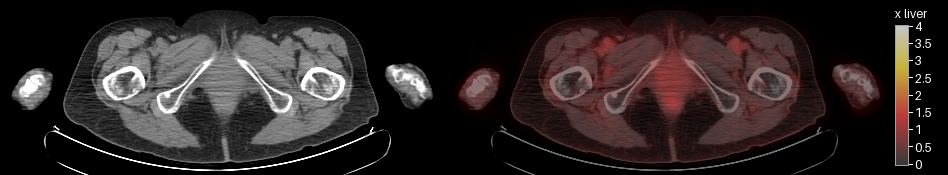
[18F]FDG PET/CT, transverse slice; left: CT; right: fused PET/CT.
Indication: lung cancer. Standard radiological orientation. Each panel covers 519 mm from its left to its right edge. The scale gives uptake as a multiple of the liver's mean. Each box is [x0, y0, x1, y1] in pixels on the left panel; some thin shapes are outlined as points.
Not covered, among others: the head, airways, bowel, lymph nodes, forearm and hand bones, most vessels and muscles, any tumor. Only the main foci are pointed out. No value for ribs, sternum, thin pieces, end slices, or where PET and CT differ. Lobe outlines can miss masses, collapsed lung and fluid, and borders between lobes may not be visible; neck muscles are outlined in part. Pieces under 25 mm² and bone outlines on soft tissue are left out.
Pelvic level.
| Structure | Location | Uptake |
|---|---|---|
| left gluteus maximus | [255, 105, 340, 145] | mean uptake 0.3 times the liver's |
| right gluteus maximus | [115, 105, 196, 146] | mean uptake 0.3 times the liver's |
| left iliopsoas | [300, 52, 314, 67] | - |
| right iliopsoas | [133, 52, 148, 67] | - |
| left inferior pubic (ischiopubic) ramus and ischium | outline 233,54 252,66 267,85 291,96 292,101 286,111 278,113 271,108 264,91 233,59 | mean uptake 0.2 times the liver's |
| right inferior pubic (ischiopubic) ramus and ischium | outline 212,56 214,59 181,94 176,110 170,113 162,111 157,102 158,94 183,84 201,63 | mean uptake 0.2 times the liver's |
| left femur | [301, 67, 345, 100] | mean uptake 0.2 times the liver's |
| right femur | [102, 66, 144, 100] | mean uptake 0.2 times the liver's |